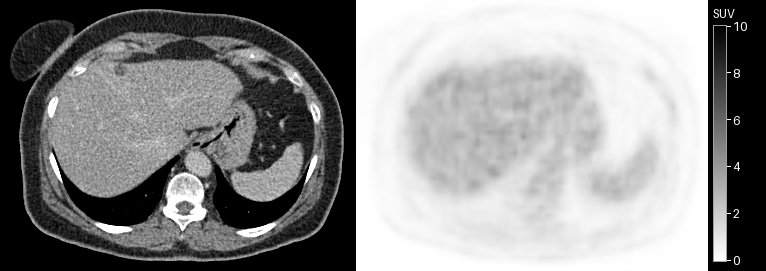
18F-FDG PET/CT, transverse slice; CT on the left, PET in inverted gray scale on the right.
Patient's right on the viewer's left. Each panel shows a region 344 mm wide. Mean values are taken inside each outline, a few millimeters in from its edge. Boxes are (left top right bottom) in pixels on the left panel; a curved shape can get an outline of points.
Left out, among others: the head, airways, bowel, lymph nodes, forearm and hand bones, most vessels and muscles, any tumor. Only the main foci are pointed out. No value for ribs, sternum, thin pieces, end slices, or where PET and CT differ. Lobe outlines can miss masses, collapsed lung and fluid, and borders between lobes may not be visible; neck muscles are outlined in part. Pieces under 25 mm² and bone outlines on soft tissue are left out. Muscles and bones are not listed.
Level of the lung bases and upper abdomen.
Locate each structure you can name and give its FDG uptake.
The liver is at (52 60 241 196), SUVmean about 2.6. Left lower lobe (214 166 304 227): SUVmean about 0.7, well below the liver. The right lower lobe is at outline 176,157 165,175 155,207 135,224 106,224 89,216 75,204 62,176 64,174 75,188 91,197 118,197 138,188, SUVmean about 0.8, well below the liver. The spleen is at (231 143 302 201), SUVmean about 2.2, below the liver. Stomach, (202 101 255 168), SUVmean about 2.1, below the liver. Aorta (185 151 211 177): SUVmean about 2.3, similar to the liver. The inferior vena cava is at (154 138 167 154).